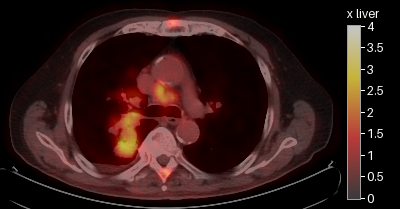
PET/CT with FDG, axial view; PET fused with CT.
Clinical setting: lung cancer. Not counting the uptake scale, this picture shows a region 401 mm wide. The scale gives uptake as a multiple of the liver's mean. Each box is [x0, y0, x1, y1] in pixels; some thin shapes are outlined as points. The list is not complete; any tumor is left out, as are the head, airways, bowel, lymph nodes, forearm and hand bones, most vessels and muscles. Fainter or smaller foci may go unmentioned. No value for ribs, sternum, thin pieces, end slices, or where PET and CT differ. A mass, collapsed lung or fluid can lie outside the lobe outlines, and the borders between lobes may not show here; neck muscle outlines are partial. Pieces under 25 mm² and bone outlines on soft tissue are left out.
Thoracic level.
Lower lobe of the left lung, [184, 128, 249, 171], about 0.3 x liver. Lower lobe of the right lung at [86, 153, 132, 165] and [141, 121, 156, 137]. Upper lobe of the left lung, [177, 37, 266, 150], about 0.2 x liver. Upper lobe of the right lung [72, 33, 169, 155] and [139, 119, 153, 133] and [142, 97, 146, 104]: about 0.3 x liver. Aorta [153, 56, 184, 84] and [176, 120, 199, 143]: about 0.8 x liver. Pulmonary artery: [185, 89, 200, 113]. Left paraspinal muscles [168, 173, 196, 188]: about 0.5 x liver. Right paraspinal muscles [134, 172, 159, 188]: about 0.5 x liver. The left scapula is at outline 289,137 296,141 293,145 282,148 266,164 246,172 247,169 272,157 281,143. Right scapula: outline 37,133 47,136 62,151 65,159 80,170 76,170 64,162 53,149 41,142. Sternum at [158, 21, 190, 36]. The vertebrae (parts of two levels) are at [146, 128, 177, 156] and [150, 157, 159, 167] and [167, 159, 175, 166] and [154, 168, 172, 181]. The right ribs are at [116, 30, 125, 34] and [78, 44, 94, 65] and [65, 104, 71, 133] and outline 140,151 146,151 150,155 147,164 131,180 114,179 115,176 122,174 140,159 and [75, 154, 99, 176]. Left ribs: [221, 31, 242, 44] and [258, 61, 270, 84] and [263, 111, 272, 137] and outline 179,152 192,166 209,177 196,178 178,161 176,156 and [234, 154, 255, 175].
Increased uptake in the chest, right of the midline, next to the upper lobe of the right lung and the lower lobe of the right lung covers [111, 90, 141, 157] (up to 3.0 x liver). A focus of increased uptake lies in the chest, near the midline, next to the aorta, at [153, 82, 177, 105]; up to 2.5 x liver.